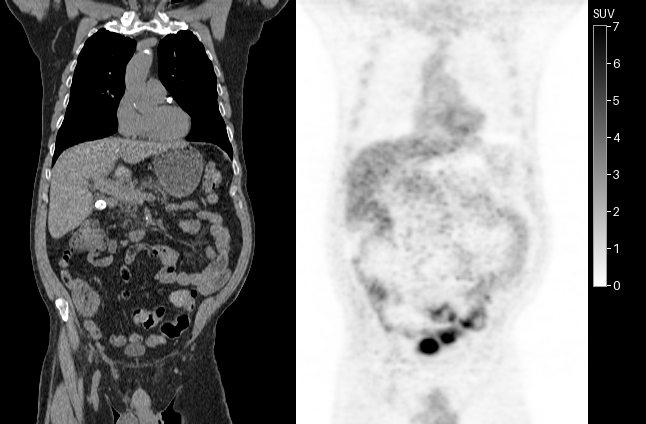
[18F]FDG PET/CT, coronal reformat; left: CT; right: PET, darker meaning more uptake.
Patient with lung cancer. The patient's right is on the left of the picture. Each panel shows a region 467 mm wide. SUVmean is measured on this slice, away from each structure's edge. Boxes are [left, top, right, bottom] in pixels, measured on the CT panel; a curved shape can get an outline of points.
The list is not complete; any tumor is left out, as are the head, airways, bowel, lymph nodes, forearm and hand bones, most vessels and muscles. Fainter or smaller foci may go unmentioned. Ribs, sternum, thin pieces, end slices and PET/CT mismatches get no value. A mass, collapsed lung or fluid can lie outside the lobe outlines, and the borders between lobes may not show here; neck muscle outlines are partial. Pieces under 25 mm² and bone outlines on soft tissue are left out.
The plane lies in the middle of the trunk.
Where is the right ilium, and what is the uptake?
At [55, 298, 67, 320]; SUVmean about 1.1.
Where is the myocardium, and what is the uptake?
Outline 168,103 179,105 189,114 191,127 188,134 181,140 160,142 149,136 146,118 150,120 155,130 163,137 176,137 185,127 185,118 182,113 176,110 166,110 165,112 159,110 158,107 160,105 167,105; SUVmean about 1.7.
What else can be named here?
Pancreas: [119, 199, 136, 220] and outline 148,180 160,184 162,190 167,195 165,203 157,200 158,195 152,188 146,187 141,190 135,190 140,187 142,182 147,182; SUVmean about 1.1
Urinary bladder: [124, 343, 144, 355]; peak over SUV 7, where the scale ends
Right ribs: [104, 21, 115, 31] and [88, 28, 96, 35] and [76, 43, 82, 53] and [69, 60, 75, 68] and [66, 77, 71, 85] and [63, 94, 68, 106] and [57, 116, 62, 128] and [50, 144, 54, 155] and [45, 169, 49, 177]
Right ventricle: [139, 118, 148, 136]
Left ventricle: [147, 109, 184, 136]; SUVmean about 2.4
Right middle lobe: [62, 90, 122, 127]; SUVmean about 0.4
Portal and splenic vein: [92, 178, 154, 202]; SUVmean about 2.0
Right clavicle: [121, 11, 133, 25]; SUVmean about 1.3
Sternum: [128, 19, 164, 33]
Right iliopsoas: [66, 323, 78, 352]
Left upper lobe: [158, 30, 226, 140]; SUVmean about 0.4
Liver: [48, 137, 170, 237]; SUVmean about 2.4
Left lower lobe: [199, 137, 231, 157]
Right lower lobe: [52, 124, 115, 162]; SUVmean about 0.4
Aorta: [125, 53, 151, 112]; SUVmean about 1.7
Pulmonary artery: [147, 77, 165, 100]; SUVmean about 1.5
Right upper lobe: [71, 28, 134, 91]; SUVmean about 0.3
Stomach: [153, 144, 203, 196]; SUVmean about 0.8
Left clavicle: [158, 13, 167, 23]
Left ribs: [175, 23, 187, 31] and [194, 32, 199, 40] and [206, 51, 211, 59] and [213, 68, 219, 74] and [217, 84, 221, 95] and [219, 103, 223, 115] and [227, 128, 231, 142] and [233, 159, 238, 173]
Right external iliac or femoral artery: [88, 349, 91, 361]
Right atrium: [115, 94, 142, 136]; SUVmean about 1.5
There is also increased uptake at [163, 311, 181, 327], [136, 308, 147, 314] and [152, 313, 158, 320] (brightest of these: peak over SUV 7, where the scale ends), outside the named organs. Uptake is also increased at [141, 328, 162, 344] (peak over SUV 7, where the scale ends).